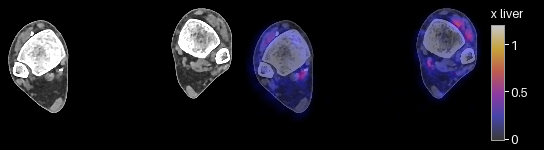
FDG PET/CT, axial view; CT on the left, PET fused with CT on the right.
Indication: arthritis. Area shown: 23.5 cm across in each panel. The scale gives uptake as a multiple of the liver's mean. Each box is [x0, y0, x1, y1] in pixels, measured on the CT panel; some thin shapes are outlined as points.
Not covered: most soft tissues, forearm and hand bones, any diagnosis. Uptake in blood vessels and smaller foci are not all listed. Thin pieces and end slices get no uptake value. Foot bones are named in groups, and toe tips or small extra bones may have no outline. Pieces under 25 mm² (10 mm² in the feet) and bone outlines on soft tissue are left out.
The slice passes through the lower legs.
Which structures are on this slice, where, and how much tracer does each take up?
The left fibula is at [216, 46, 229, 62]. The right fibula is at [12, 60, 29, 76]. Left tibia, [178, 19, 220, 58], mean uptake 0.1 times the liver's. The right tibia is at [17, 29, 65, 76], mean uptake 0.1 times the liver's.